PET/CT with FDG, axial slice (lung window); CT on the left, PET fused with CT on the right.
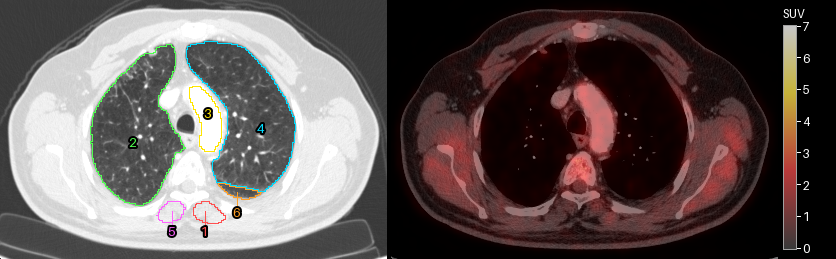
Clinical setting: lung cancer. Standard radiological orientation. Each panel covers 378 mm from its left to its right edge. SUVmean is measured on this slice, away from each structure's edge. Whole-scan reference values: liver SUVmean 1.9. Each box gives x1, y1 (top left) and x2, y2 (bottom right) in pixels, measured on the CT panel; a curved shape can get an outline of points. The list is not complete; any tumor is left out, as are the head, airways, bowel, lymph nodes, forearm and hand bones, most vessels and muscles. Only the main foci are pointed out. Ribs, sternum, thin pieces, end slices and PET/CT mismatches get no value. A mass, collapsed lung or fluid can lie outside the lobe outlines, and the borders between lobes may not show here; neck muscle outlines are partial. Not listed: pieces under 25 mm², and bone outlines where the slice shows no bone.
Chest.
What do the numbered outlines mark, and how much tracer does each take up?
1: left deep back muscles, SUVmean 0.8
2: right upper lobe, SUVmean 0.3, well below the liver
3: aorta, SUVmean 1.7, similar to the liver
4: left upper lobe, SUVmean 0.3, well below the liver
5: right deep back muscles, SUVmean 0.6
6: left lower lobe
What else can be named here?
Left scapula: outline 328,145 336,148 335,154 321,165 312,187 294,204 290,215 285,217 292,202 313,181
Right scapula: outline 51,144 58,145 61,148 62,170 73,183 77,195 92,209 94,217 90,217 88,215 87,208 78,199 64,178 60,169 59,157 49,151 46,147
Sternum: x1=180 y1=23 x2=211 y2=40
Vertebra: x1=173 y1=152 x2=205 y2=185 and x1=170 y1=190 x2=208 y2=206; SUVmean 2.3
Right ribs: x1=82 y1=107 x2=92 y2=137 and x1=82 y1=153 x2=94 y2=183 and x1=116 y1=199 x2=162 y2=215
Left ribs: x1=292 y1=103 x2=302 y2=142 and x1=281 y1=161 x2=295 y2=194 and x1=220 y1=201 x2=245 y2=212